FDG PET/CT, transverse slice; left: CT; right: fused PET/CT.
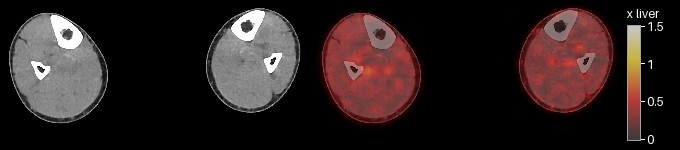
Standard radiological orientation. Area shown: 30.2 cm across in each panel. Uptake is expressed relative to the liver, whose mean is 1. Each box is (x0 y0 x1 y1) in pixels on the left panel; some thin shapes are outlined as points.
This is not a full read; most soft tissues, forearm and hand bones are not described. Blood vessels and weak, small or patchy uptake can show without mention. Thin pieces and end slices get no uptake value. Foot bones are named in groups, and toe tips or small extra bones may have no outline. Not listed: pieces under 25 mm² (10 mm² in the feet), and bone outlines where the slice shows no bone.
Lower legs.
Left fibula at (264 52 282 72). The right fibula is at (31 60 50 79). Left tibia (232 9 265 40): mean uptake 0.1 times the liver's. Right tibia (51 14 82 48): mean uptake 0.1 times the liver's.